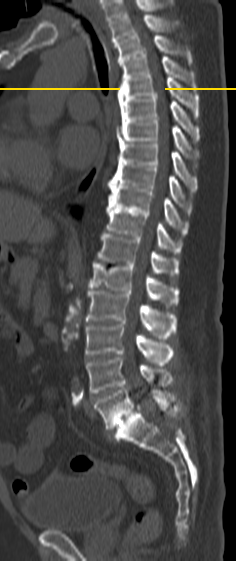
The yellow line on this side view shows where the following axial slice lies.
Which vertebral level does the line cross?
Level: T5.
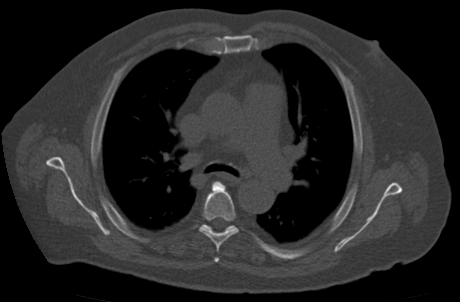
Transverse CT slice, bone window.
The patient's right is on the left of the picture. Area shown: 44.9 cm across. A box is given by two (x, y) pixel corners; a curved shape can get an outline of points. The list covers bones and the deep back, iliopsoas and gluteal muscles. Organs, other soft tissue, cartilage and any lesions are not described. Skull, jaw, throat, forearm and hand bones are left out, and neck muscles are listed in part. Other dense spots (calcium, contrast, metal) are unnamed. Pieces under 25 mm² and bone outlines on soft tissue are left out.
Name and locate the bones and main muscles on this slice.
| Structure | Location |
|---|---|
| T5 vertebra | (204, 187)-(234, 221) and outline (201, 226) (210, 228) (214, 232) (223, 232) (234, 226) (237, 231) (224, 239) (216, 249) (211, 238) (198, 230) |
| left 4th rib | outline (337, 68) (353, 88) (362, 138) (360, 159) (355, 151) (348, 97) |
| left 5th rib | outline (352, 189) (354, 189) (354, 197) (350, 210) (340, 224) (329, 233) (329, 229) (332, 227) (332, 218) |
| left 6th rib | outline (253, 234) (264, 243) (281, 251) (302, 251) (302, 253) (293, 257) (278, 256) (261, 247) (256, 242) |
| right 4th rib | outline (124, 66) (103, 121) (94, 167) (91, 148) (95, 121) (115, 74) |
| right 5th rib | outline (104, 200) (110, 203) (111, 207) (120, 215) (132, 234) (145, 238) (146, 241) (140, 241) (136, 237) (123, 233) (107, 216) (103, 207) |
| sternum | (222, 34)-(253, 52) |
| left scapula | outline (393, 182) (401, 187) (401, 191) (387, 196) (367, 225) (335, 251) (335, 247) (342, 239) (354, 234) (365, 223) (386, 188) |
| right scapula | outline (54, 156) (62, 160) (76, 195) (86, 207) (97, 214) (108, 234) (103, 232) (93, 217) (75, 199) (64, 173) (46, 163) |
| left deep back muscles | (223, 237)-(262, 262) |
| right deep back muscles | (172, 235)-(213, 259) |